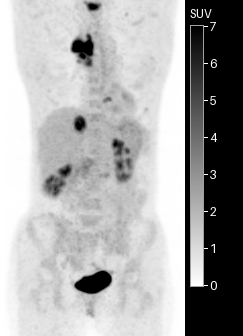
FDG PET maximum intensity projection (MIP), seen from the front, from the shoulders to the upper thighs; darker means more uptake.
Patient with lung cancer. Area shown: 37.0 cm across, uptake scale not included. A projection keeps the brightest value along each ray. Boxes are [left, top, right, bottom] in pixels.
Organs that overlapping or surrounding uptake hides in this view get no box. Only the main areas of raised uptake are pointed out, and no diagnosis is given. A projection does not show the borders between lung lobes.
Liver [37, 105, 146, 183]: around SUV 2.0 as projected. Left kidney [107, 130, 137, 186]: peak above the display maximum of SUV 7. The right kidney is at [39, 161, 76, 203], peak above the display maximum of SUV 7. Bladder [72, 269, 113, 298]: peak above the display maximum of SUV 7.
Increased uptake in the chest, near the midline covers [70, 32, 95, 67] (peak above the display maximum of SUV 7). There is a focus of increased uptake over the spine (peak above the display maximum of SUV 7), at [83, 0, 102, 12]. A focus of increased uptake lies in the chest, left of the midline, at [102, 96, 112, 103]; SUV up to 4.4 here.
There is also increased uptake at [73, 115, 86, 132] on this projection (peak above the display maximum of SUV 7).